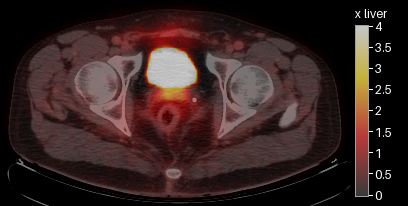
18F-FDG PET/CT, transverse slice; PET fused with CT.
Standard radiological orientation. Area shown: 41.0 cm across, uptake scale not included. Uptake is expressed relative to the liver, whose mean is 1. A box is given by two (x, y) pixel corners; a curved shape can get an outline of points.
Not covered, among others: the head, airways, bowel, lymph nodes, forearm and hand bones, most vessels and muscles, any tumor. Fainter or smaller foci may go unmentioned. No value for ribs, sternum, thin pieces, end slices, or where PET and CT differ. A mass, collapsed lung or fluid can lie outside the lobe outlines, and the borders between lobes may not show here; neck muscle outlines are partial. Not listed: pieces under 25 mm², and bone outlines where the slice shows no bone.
The slice passes through the pelvis.
Urinary bladder, (148, 50)-(195, 84), peak above 4 times the liver's mean, the top of the scale. Left femoral artery at (234, 41)-(243, 49). Right femoral artery: (112, 37)-(120, 44). Left femoral vein at (224, 45)-(233, 54). Right external iliac or femoral vein at (121, 41)-(129, 52). The left gluteus maximus is at (192, 121)-(312, 177), mean uptake 0.2 times the liver's. Right gluteus maximus, (34, 119)-(151, 174), mean uptake 0.3 times the liver's. The right gluteus medius is at (28, 71)-(57, 116), mean uptake 0.3 times the liver's. Right gluteus minimus at (53, 84)-(69, 104). Left iliopsoas (244, 42)-(278, 62): mean uptake 0.2 times the liver's. The right iliopsoas is at (73, 35)-(108, 54), mean uptake 0.3 times the liver's. Left hip bone around the acetabulum outline (208, 55) (234, 59) (240, 63) (240, 68) (227, 78) (226, 91) (230, 97) (255, 110) (251, 116) (220, 137) (218, 132) (223, 117) (223, 96) (218, 78) (208, 67): mean uptake 0.3 times the liver's. Right hip bone around the acetabulum, outline (139, 54) (139, 67) (129, 78) (124, 97) (123, 112) (129, 132) (127, 135) (94, 112) (90, 106) (118, 95) (121, 78) (110, 69) (107, 61) (114, 56) (133, 57), mean uptake 0.4 times the liver's. Coccyx or lowest sacrum: (166, 169)-(180, 178). Left femur, (230, 65)-(273, 109) and (281, 103)-(295, 125), mean uptake 0.1 times the liver's. Right femur (74, 61)-(116, 104): mean uptake 0.2 times the liver's.
Increased uptake in or close to the urinary bladder lies at (146, 46)-(196, 98); peak above 4 times the liver's mean, the top of the scale.